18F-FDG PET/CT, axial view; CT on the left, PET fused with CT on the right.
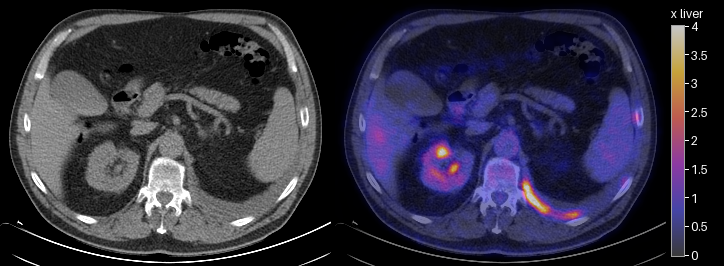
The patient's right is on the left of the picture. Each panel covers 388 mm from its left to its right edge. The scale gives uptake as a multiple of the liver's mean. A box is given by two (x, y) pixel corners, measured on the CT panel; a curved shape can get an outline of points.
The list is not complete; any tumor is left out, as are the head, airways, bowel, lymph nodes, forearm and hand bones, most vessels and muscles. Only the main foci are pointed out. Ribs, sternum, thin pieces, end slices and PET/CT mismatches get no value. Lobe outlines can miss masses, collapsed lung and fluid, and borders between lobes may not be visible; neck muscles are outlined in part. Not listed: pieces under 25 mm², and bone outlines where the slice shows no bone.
Abdomen.
Anatomy and uptake:
- Left adrenal gland: (194, 122)-(214, 139)
- Gallbladder: (50, 71)-(106, 114); mean uptake 0.3 times the liver's
- Right kidney: (86, 142)-(138, 191); mean uptake 1.6 times the liver's
- Liver: (31, 79)-(82, 196) and (101, 125)-(112, 129); here 0.9 times the whole liver's mean
- Pancreas: (189, 87)-(238, 111) and (143, 83)-(165, 102); mean uptake 0.6 times the liver's
- Spleen: (248, 87)-(297, 182); mean uptake 0.9 times the liver's
- Stomach: (127, 79)-(141, 89)
- Aorta: (159, 133)-(183, 156); mean uptake 0.9 times the liver's
- Inferior vena cava: (130, 121)-(155, 134); mean uptake 0.8 times the liver's
- Portal and splenic vein: outline (175, 93) (186, 94) (222, 113) (231, 128) (229, 129) (223, 121) (216, 119) (210, 112) (192, 103) (188, 105) (186, 101) (179, 98) (174, 100) (165, 97) and (137, 98)-(163, 116)
- Left deep back muscles: (168, 213)-(223, 240); mean uptake 0.4 times the liver's
- Right deep back muscles: (100, 210)-(155, 237); mean uptake 0.3 times the liver's
- Vertebrae (parts of two levels): (145, 158)-(185, 215) and (158, 226)-(164, 232); mean uptake 1.0 times the liver's
- Right ribs: (35, 73)-(41, 78) and (24, 114)-(29, 131) and (31, 173)-(45, 192) and (139, 189)-(144, 199) and (77, 215)-(95, 223)
- Left ribs: (301, 108)-(308, 126) and (279, 178)-(296, 199) and (184, 193)-(189, 201) and (232, 217)-(252, 225)
Increased uptake in or close to the right kidney lies at (97, 170)-(106, 177), (101, 145)-(113, 158) and (114, 163)-(123, 173); highest among them: peak above 4 times the liver's mean, the top of the scale.
There is increased uptake at (187, 180)-(214, 213) and (230, 212)-(243, 217) (highest among them: peak above 4 times the liver's mean, the top of the scale).